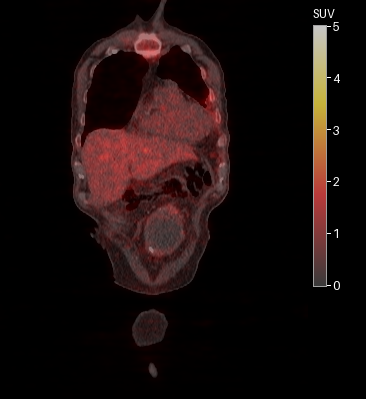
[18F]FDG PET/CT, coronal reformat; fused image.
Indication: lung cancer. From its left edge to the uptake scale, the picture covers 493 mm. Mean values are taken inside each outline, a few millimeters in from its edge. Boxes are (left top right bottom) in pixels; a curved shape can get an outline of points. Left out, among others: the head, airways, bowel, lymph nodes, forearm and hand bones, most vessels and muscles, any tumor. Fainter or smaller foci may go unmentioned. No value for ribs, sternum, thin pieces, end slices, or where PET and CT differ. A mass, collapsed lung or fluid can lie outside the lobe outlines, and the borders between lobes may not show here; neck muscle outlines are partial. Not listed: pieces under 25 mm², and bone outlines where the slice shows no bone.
The plane lies in the front part of the trunk.
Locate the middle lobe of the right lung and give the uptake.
At (81 97 136 139); mean SUV 0.2.
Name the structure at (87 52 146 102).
Upper lobe of the right lung, mean SUV 0.2.
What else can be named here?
Sternum: (134 34 160 55)
Upper lobe of the left lung: (157 47 207 106); mean SUV 0.2
Right atrium: (133 103 140 115)
Right ventricle: (140 84 197 139); mean SUV 0.8
Liver: (81 129 194 205); mean SUV 1.1
Right ribs: (107 49 115 53) and (90 66 95 76) and (84 92 86 102) and (81 114 84 125) and (76 135 80 145)
Left ventricle: (189 111 206 132); mean SUV 0.8
Heart muscle: (181 103 211 136)
Left ribs: (200 67 204 78) and (209 90 213 100) and (215 111 219 121)